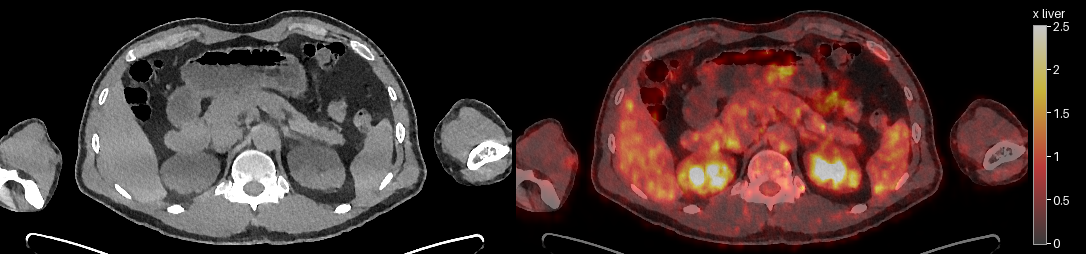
[18F]FDG PET/CT, axial slice; CT on the left, PET fused with CT on the right.
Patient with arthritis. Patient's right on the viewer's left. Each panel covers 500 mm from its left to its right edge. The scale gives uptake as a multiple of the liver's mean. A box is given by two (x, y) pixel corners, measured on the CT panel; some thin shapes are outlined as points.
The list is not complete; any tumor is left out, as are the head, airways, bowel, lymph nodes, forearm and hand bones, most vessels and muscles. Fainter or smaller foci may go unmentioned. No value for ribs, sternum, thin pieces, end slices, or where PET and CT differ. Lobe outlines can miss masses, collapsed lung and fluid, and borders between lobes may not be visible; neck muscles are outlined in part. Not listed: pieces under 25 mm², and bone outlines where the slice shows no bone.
Abdomen.
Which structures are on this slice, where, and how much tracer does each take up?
The left adrenal is at (282, 128)-(300, 138). The left kidney is at (287, 145)-(346, 189), about 2.3 x liver. Right kidney (159, 153)-(218, 192): about 2.1 x liver. Liver, (100, 81)-(165, 201), mean uptake on this slice 1.0 times the whole liver's mean. The pancreas is at outline (249, 90) (269, 91) (287, 99) (308, 121) (340, 133) (343, 143) (327, 143) (299, 132) (288, 121) (290, 115) (287, 112) (278, 115) (260, 104) (242, 110) (235, 123) (229, 126) (209, 129) (204, 113) (212, 99), about 0.9 x liver. Spleen (351, 119)-(393, 195): about 1.1 x liver. The stomach with its contents is at (181, 47)-(304, 95), about 0.6 x liver. The aorta is at (252, 124)-(278, 149), about 0.8 x liver. IVC, (212, 127)-(240, 150), about 0.9 x liver. Left paraspinal muscles (260, 199)-(331, 230): about 0.3 x liver. Right paraspinal muscles (180, 199)-(250, 230): about 0.3 x liver. The left humerus is at (468, 141)-(509, 170), about 0.2 x liver. Right humerus, outline (0, 164) (16, 171) (21, 179) (33, 181) (42, 196) (42, 206) (32, 206) (24, 196) (23, 187) (16, 181) (7, 181) (0, 187), about 0.3 x liver. Vertebra, (229, 150)-(281, 212), about 0.9 x liver. The right ribs are at (126, 49)-(134, 61) and (98, 89)-(106, 104) and (92, 136)-(99, 153) and (214, 182)-(231, 194) and (115, 185)-(131, 198) and (168, 205)-(183, 213). Left ribs at (352, 42)-(374, 59) and (388, 88)-(396, 101) and (397, 123)-(404, 142) and (380, 174)-(391, 188) and (278, 177)-(289, 192) and (335, 205)-(350, 212).
Increased uptake in or close to the left kidney lies at (298, 157)-(329, 184); peak above the display maximum of 2.5 x liver. Increased uptake in or close to the right kidney lies at (173, 167)-(188, 186) and (190, 164)-(209, 186); highest among them: peak above the display maximum of 2.5 x liver.